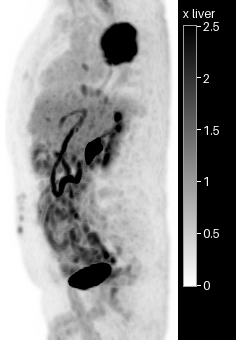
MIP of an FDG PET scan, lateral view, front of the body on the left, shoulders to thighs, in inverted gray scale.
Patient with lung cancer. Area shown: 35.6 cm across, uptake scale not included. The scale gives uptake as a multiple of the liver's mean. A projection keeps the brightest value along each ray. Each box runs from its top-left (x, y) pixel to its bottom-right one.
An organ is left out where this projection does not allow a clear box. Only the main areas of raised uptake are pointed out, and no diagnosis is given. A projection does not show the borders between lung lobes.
Urinary bladder (66, 259) to (114, 290): peak above 2.5 times the liver's mean, the top of the scale. Kidney region, (83, 107) to (133, 175), peak above 2.5 times the liver's mean, the top of the scale.
An area of increased uptake lies at the level of the chest, covering (98, 22) to (138, 67); peak above 2.5 times the liver's mean, the top of the scale.
Further increased uptake at (49, 127) to (82, 197), (87, 232) to (99, 245), (96, 247) to (109, 260), (69, 229) to (75, 242), (68, 207) to (75, 215) and (91, 249) to (97, 255) (highest among them: peak above 2.5 times the liver's mean, the top of the scale) lies outside the named organs, though on this projection it may overlap them.